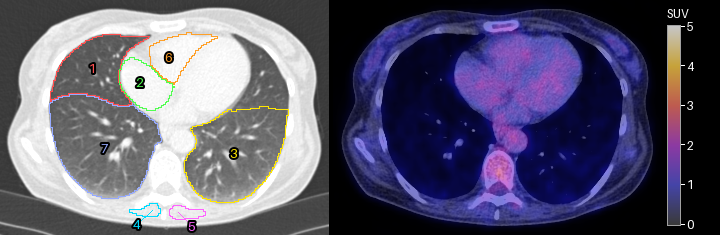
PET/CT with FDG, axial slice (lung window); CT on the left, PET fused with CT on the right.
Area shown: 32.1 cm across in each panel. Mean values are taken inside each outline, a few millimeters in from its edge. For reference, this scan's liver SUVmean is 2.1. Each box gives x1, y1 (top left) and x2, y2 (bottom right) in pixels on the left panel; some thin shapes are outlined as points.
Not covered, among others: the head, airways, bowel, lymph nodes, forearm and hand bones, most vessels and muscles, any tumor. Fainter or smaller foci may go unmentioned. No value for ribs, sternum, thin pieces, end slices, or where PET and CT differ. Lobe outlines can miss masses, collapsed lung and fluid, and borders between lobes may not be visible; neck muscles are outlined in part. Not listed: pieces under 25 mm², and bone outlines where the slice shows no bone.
The slice passes through the chest.
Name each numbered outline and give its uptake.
1: middle lobe of the right lung, mean SUV 0.3, well below the liver
2: right atrium, mean SUV 1.4, below the liver
3: lower lobe of the left lung, mean SUV 0.6, well below the liver
4: right paraspinal muscles
5: left paraspinal muscles, mean SUV 0.8
6: right ventricle, mean SUV 1.4, below the liver
7: lower lobe of the right lung, mean SUV 0.5, well below the liver
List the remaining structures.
Upper lobe of the left lung: x1=229 y1=34 x2=288 y2=110; mean SUV 0.4, well below the liver
Heart muscle: outline 218,37 235,40 243,48 248,59 248,78 240,95 229,107 214,115 206,115 201,109 226,99 238,81 241,63 235,49 228,44 216,45 183,90 179,90 176,82 196,51; mean SUV 1.2, below the liver
Left atrium: x1=162 y1=94 x2=197 y2=121; mean SUV 1.3, below the liver
Left ventricle: x1=182 y1=45 x2=240 y2=108; mean SUV 1.5, below the liver
Aorta: x1=170 y1=129 x2=194 y2=153; mean SUV 1.8, similar to the liver
Right scapula: x1=22 y1=139 x2=39 y2=161
Sternum: x1=152 y1=20 x2=184 y2=31
Vertebrae (parts of two levels): x1=150 y1=151 x2=180 y2=188 and x1=135 y1=193 x2=192 y2=208 and x1=162 y1=209 x2=165 y2=218; mean SUV 2.1
Right ribs: x1=96 y1=28 x2=107 y2=33 and x1=53 y1=52 x2=64 y2=70 and x1=42 y1=89 x2=49 y2=105 and x1=47 y1=129 x2=54 y2=151 and x1=64 y1=174 x2=94 y2=202
Left ribs: x1=264 y1=48 x2=277 y2=62 and x1=287 y1=80 x2=294 y2=96 and x1=286 y1=116 x2=292 y2=135 and x1=244 y1=166 x2=278 y2=205